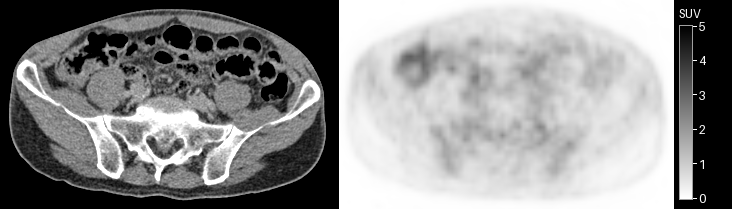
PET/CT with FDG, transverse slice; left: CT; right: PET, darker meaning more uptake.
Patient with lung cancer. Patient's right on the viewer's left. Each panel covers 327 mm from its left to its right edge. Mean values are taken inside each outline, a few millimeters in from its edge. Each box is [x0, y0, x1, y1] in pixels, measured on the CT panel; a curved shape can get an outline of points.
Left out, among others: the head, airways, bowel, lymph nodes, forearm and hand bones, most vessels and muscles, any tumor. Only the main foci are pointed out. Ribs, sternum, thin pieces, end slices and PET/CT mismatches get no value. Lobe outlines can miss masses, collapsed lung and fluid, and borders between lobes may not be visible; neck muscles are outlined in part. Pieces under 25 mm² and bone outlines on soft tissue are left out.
The slice passes through the pelvis.
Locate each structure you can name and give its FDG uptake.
[{"structure": "left iliac artery", "location": "[206, 101, 215, 109]"}, {"structure": "right iliac artery", "location": "[130, 82, 138, 87]"}, {"structure": "left iliac vein", "location": "[188, 94, 214, 112]"}, {"structure": "right iliac vein", "location": "[132, 85, 143, 101]"}, {"structure": "left deep back muscles", "location": "[164, 167, 198, 187]", "uptake": "SUVmean about 0.8"}, {"structure": "right deep back muscles", "location": "[125, 161, 152, 183]", "uptake": "SUVmean about 0.6"}, {"structure": "left gluteus maximus", "location": "[230, 164, 264, 181]"}, {"structure": "right gluteus maximus", "location": "outline 50,145 55,145 92,165 97,173 85,175 68,166 50,152", "uptake": "SUVmean about 0.5"}, {"structure": "left gluteus medius", "location": "outline 312,105 317,108 314,120 291,144 252,163 236,166 238,154 253,136 292,121", "uptake": "SUVmean about 0.6"}, {"structure": "right gluteus medius", "location": "outline 19,87 26,88 80,127 94,144 94,153 89,158 81,158 53,140 22,100", "uptake": "SUVmean about 0.7"}, {"structure": "left iliopsoas", "location": "[213, 82, 298, 126]", "uptake": "SUVmean about 0.8"}, {"structure": "right iliopsoas", "location": "[44, 68, 123, 113]", "uptake": "SUVmean about 0.8"}, {"structure": "left ilium", "location": "outline 307,79 312,79 320,90 317,100 288,120 279,121 274,124 264,124 260,129 253,132 249,137 241,142 240,146 235,151 234,157 227,168 226,177 217,183 205,183 202,174 204,173 204,165 207,156 212,152 213,148 218,147 230,135 232,128 235,127 241,131 254,130 267,122 275,121 279,117 284,116 292,109 299,93 301,92 302,85", "uptake": "SUVmean about 1.3"}, {"structure": "right ilium", "location": "outline 25,59 34,62 41,86 53,99 81,116 103,116 104,127 120,148 123,170 117,178 99,169 98,151 87,125 19,80 18,67", "uptake": "SUVmean about 1.3"}, {"structure": "sacrum", "location": "[104, 105, 231, 180]", "uptake": "SUVmean about 1.4"}]